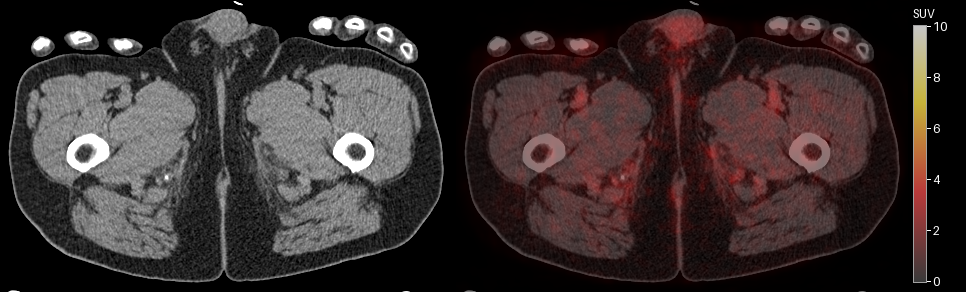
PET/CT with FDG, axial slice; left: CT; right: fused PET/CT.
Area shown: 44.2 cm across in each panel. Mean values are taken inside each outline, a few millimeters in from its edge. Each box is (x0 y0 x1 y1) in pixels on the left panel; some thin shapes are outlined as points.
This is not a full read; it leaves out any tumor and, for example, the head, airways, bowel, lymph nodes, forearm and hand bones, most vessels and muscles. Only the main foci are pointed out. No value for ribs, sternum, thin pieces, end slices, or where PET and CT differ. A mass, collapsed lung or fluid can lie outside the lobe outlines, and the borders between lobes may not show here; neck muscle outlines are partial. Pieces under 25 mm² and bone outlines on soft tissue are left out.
Upper thighs.
The left gluteus maximus is at (281 185 376 250), mean SUV 0.6. Right gluteus maximus (75 188 171 255): mean SUV 0.8. Left femur, (334 132 373 171), mean SUV 1.2. Right femur (66 133 108 171): mean SUV 1.0.